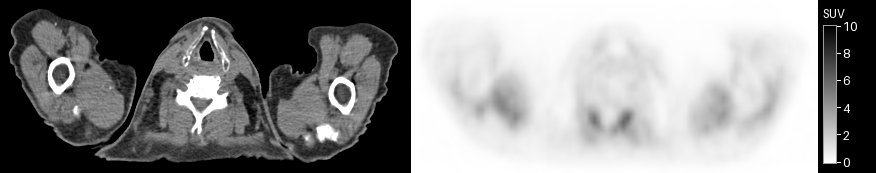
FDG PET/CT, axial view; CT on the left, PET in inverted gray scale on the right.
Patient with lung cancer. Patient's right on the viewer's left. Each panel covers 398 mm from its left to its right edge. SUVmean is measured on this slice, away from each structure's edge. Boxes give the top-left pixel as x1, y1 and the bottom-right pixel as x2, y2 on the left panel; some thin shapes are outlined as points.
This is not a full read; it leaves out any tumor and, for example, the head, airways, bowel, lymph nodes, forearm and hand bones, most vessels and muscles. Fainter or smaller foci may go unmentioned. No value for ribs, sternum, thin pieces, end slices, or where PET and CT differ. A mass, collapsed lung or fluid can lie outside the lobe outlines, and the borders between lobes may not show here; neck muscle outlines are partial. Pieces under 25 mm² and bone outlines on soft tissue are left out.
The slice passes through the middle of the neck.
| Structure | Location | Uptake |
|---|---|---|
| left deep back muscles (part) | x1=206 y1=112 x2=228 y2=136 | overlapped by the focus |
| right deep back muscles (part) | x1=169 y1=112 x2=188 y2=133 | overlapped by the focus |
| left humerus | x1=329 y1=77 x2=355 y2=115 | SUVmean 1.1 |
| right humerus | x1=48 y1=57 x2=74 y2=94 | SUVmean 1.0 |
| left scapula | x1=317 y1=125 x2=339 y2=140 | - |
| right scapula | x1=72 y1=108 x2=78 y2=115 | - |
| cervical vertebrae (parts of two levels) | x1=194 y1=77 x2=216 y2=86 and outline 217,77 219,82 215,93 219,97 227,92 225,105 206,113 199,124 201,131 197,133 196,126 193,131 196,115 187,105 177,102 177,90 185,92 192,80 199,90 207,92 | - |
Focal uptake at the edge of the left deep back muscles, at x1=198 y1=109 x2=226 y2=140: peak SUV 6.0 in this picture. There is a focus of increased uptake at the edge of the right deep back muscles (peak SUV 5.5 in this picture), at x1=171 y1=107 x2=196 y2=141. A focus of increased uptake lies in the right arm or shoulder, at x1=64 y1=81 x2=114 y2=127; peak SUV 4.7 in this picture. There is a focus of increased uptake in the left arm or shoulder (peak SUV 4.0 in this picture), at x1=290 y1=87 x2=320 y2=131. There is a focus of increased uptake in the left arm or shoulder (peak SUV 3.3 in this picture), at x1=343 y1=87 x2=364 y2=119.